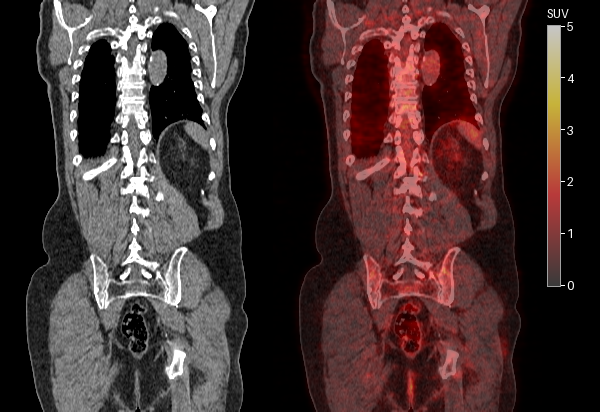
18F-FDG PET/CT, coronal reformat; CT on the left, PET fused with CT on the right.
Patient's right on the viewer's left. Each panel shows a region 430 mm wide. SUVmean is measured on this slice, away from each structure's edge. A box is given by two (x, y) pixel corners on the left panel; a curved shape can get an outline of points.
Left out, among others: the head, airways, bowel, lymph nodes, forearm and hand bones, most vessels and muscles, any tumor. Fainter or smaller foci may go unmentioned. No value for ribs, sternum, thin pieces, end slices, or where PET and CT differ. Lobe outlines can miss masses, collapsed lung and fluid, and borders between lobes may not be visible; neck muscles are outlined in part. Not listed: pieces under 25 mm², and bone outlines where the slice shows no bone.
The plane lies in the back part of the trunk.
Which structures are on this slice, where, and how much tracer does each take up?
[{"structure": "left lower lobe", "location": "(149, 37)-(203, 139)", "uptake": "SUVmean 0.8"}, {"structure": "right lower lobe", "location": "(77, 43)-(114, 154)", "uptake": "SUVmean 0.9"}, {"structure": "left upper lobe", "location": "(153, 22)-(187, 53)", "uptake": "SUVmean 0.7"}, {"structure": "right upper lobe", "location": "(95, 41)-(104, 44)"}, {"structure": "spleen", "location": "(184, 124)-(208, 149)", "uptake": "SUVmean 1.7"}, {"structure": "aorta", "location": "(148, 51)-(166, 85)", "uptake": "SUVmean 1.6"}, {"structure": "left deep back muscles", "location": "(141, 200)-(177, 257) and (136, 0)-(156, 20)", "uptake": "SUVmean 0.8"}, {"structure": "right deep back muscles", "location": "(79, 182)-(128, 271) and (109, 0)-(128, 27)", "uptake": "SUVmean 0.7"}, {"structure": "left gluteus maximus", "location": "(190, 290)-(227, 411)", "uptake": "SUVmean 0.5"}, {"structure": "right gluteus maximus", "location": "(51, 272)-(112, 411)", "uptake": "SUVmean 0.5"}, {"structure": "left gluteus medius", "location": "(182, 253)-(208, 306)", "uptake": "SUVmean 0.7"}, {"structure": "right gluteus medius", "location": "(84, 260)-(90, 276)"}, {"structure": "left ilium", "location": "(165, 247)-(186, 304)", "uptake": "SUVmean 1.5"}, {"structure": "left ischium", "location": "(165, 348)-(184, 379)", "uptake": "SUVmean 1.0"}, {"structure": "right ilium", "location": "(90, 253)-(107, 308)", "uptake": "SUVmean 1.4"}, {"structure": "sacrum", "location": "(104, 268)-(167, 306) and (141, 270)-(150, 278)", "uptake": "SUVmean 1.2"}, {"structure": "left scapula", "location": "outline (195, 4) (201, 7) (212, 4) (215, 7) (215, 12) (211, 19) (215, 58) (213, 87) (211, 82) (214, 60) (210, 24) (205, 15) (195, 8)", "uptake": "SUVmean 1.1"}, {"structure": "right scapula", "location": "outline (54, 0) (58, 0) (59, 2) (59, 5) (60, 6) (60, 10) (61, 11) (61, 16) (62, 17) (62, 20) (64, 21) (64, 23) (66, 24) (67, 26) (70, 26) (71, 28) (73, 28) (74, 27) (74, 24) (78, 24) (80, 21) (82, 21) (84, 22) (85, 21) (85, 19) (87, 19) (88, 17) (90, 16) (90, 15) (92, 15) (92, 16) (90, 17) (89, 20) (87, 21) (86, 23) (84, 23) (83, 25) (81, 25) (79, 29) (78, 27) (76, 27) (75, 29) (73, 30) (71, 34) (71, 40) (72, 41) (72, 50) (70, 52) (70, 63) (68, 63) (68, 58) (70, 55) (70, 52) (71, 51) (71, 43) (70, 42) (70, 37) (68, 35) (68, 32) (66, 31) (64, 27) (62, 27) (61, 24) (59, 23) (59, 22) (56, 18) (56, 11) (55, 10) (55, 7) (54, 6)", "uptake": "SUVmean 0.7"}, {"structure": "vertebrae (parts of 18 levels)", "location": "(129, 0)-(133, 1) and (129, 6)-(134, 12) and (154, 7)-(157, 10) and (129, 15)-(136, 23) and (126, 17)-(151, 33) and (115, 28)-(130, 42) and (138, 32)-(145, 38) and (119, 41)-(126, 50) and (135, 45)-(140, 59) and (121, 58)-(141, 70) and (121, 71)-(142, 85) and (121, 86)-(144, 98) and (122, 101)-(144, 113) and (122, 116)-(128, 126) and (135, 116)-(144, 128) and (121, 131)-(126, 143) and (140, 133)-(145, 143) and (121, 146)-(133, 175) and (137, 148)-(147, 166) and (120, 167)-(126, 177) and (126, 167)-(153, 194) and (145, 185)-(148, 196) and (120, 187)-(124, 194) and (156, 193)-(161, 199) and (129, 197)-(144, 216) and (146, 208)-(148, 214) and (131, 219)-(138, 233) and (129, 238)-(140, 252) and outline (131, 253) (136, 253) (139, 257) (148, 262) (155, 262) (154, 269) (150, 269) (147, 265) (143, 265) (135, 259) (127, 261) (122, 265) (122, 262) (124, 262)", "uptake": "SUVmean 1.7"}, {"structure": "right ribs", "location": "(87, 28)-(113, 38) and (111, 41)-(117, 48) and (79, 47)-(88, 53) and (116, 52)-(120, 63) and (74, 60)-(81, 68) and (117, 67)-(120, 78) and (73, 75)-(78, 83) and (117, 81)-(120, 89) and (72, 92)-(76, 100) and (117, 97)-(120, 106) and (70, 110)-(75, 121) and (116, 112)-(121, 123) and (71, 129)-(76, 139) and (112, 135)-(119, 141) and (74, 154)-(80, 164) and outline (110, 157) (114, 159) (111, 166) (101, 169) (89, 179) (84, 179) (84, 174) (86, 174) (88, 170) (97, 169)"}, {"structure": "left ribs", "location": "(168, 13)-(172, 14) and (153, 17)-(159, 23) and (184, 28)-(189, 36) and (146, 32)-(151, 36) and (190, 43)-(195, 50) and (142, 43)-(145, 51) and (141, 54)-(144, 63) and (193, 56)-(198, 65) and (193, 69)-(199, 78) and (143, 69)-(144, 74) and (195, 81)-(201, 89) and (198, 94)-(202, 102) and (202, 114)-(208, 123) and (145, 114)-(146, 119) and (146, 131)-(150, 141) and (210, 139)-(214, 149) and (149, 154)-(154, 162) and (209, 170)-(212, 179)"}]